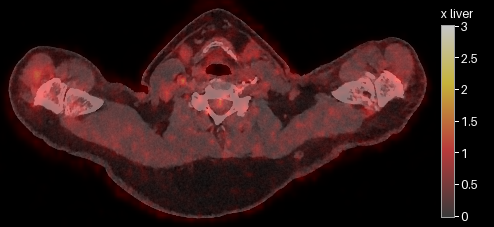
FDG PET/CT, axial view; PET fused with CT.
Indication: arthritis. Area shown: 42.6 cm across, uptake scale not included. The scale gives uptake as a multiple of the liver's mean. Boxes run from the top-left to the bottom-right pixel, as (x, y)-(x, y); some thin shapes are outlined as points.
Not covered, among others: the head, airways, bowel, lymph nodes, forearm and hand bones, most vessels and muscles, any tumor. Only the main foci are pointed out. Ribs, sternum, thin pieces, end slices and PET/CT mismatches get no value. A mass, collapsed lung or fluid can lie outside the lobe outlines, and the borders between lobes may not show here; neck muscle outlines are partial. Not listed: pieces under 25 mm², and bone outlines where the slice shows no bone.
Middle of the neck.
The left clavicle is at (327, 73)-(374, 104), about 0.5 x liver. Right clavicle (64, 85)-(108, 113): about 0.6 x liver. Left scapula, (372, 71)-(406, 110), about 0.6 x liver. Right scapula, (32, 77)-(66, 119), about 0.8 x liver. Cervical vertebra (190, 84)-(254, 118): about 0.6 x liver.